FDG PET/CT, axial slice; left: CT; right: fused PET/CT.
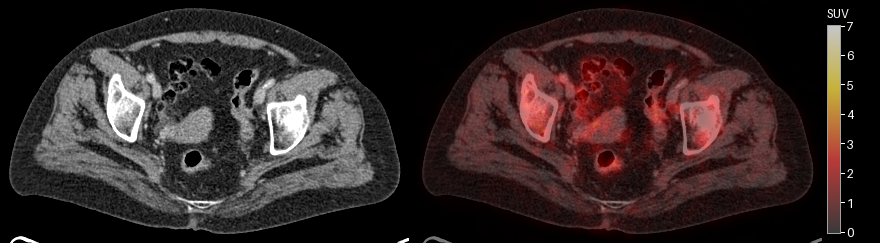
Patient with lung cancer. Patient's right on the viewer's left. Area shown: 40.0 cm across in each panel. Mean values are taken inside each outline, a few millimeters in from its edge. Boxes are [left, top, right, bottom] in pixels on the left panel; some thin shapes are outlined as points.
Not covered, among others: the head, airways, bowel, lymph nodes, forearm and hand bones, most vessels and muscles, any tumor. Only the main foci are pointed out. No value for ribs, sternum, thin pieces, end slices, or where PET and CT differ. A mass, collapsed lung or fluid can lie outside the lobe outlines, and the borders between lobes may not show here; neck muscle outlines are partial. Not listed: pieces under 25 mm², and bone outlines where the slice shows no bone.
Pelvic level.
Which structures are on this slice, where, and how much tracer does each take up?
[{"structure": "left external iliac or femoral artery", "location": "[265, 78, 275, 86]"}, {"structure": "right external iliac or femoral artery", "location": "[146, 73, 155, 82]"}, {"structure": "left external iliac or femoral vein", "location": "[254, 84, 265, 103]"}, {"structure": "right external iliac or femoral vein", "location": "[153, 81, 161, 99]"}, {"structure": "left gluteus maximus", "location": "outline 356,156 361,156 369,169 367,179 362,182 299,189 252,211 233,208 248,193 277,176", "uptake": "SUVmean 0.6"}, {"structure": "right gluteus maximus", "location": "outline 53,129 71,143 138,173 169,198 172,206 154,208 90,175 46,165 40,160 39,147", "uptake": "SUVmean 0.6"}, {"structure": "left gluteus medius", "location": "[314, 109, 358, 162]", "uptake": "SUVmean 0.7"}, {"structure": "right gluteus medius", "location": "[53, 80, 88, 139]", "uptake": "SUVmean 0.7"}, {"structure": "left gluteus minimus", "location": "outline 328,103 338,106 332,126 315,145 296,154 294,150", "uptake": "SUVmean 0.8"}, {"structure": "right gluteus minimus", "location": "outline 86,80 92,81 96,100 110,124 112,134 99,128 83,106 80,95 83,81", "uptake": "SUVmean 0.8"}, {"structure": "left iliopsoas", "location": "[270, 72, 330, 99]", "uptake": "SUVmean 1.0"}, {"structure": "right iliopsoas", "location": "[97, 55, 147, 97]", "uptake": "SUVmean 1.0"}, {"structure": "left ilium and acetabulum", "location": "[266, 95, 309, 154]", "uptake": "SUVmean 1.6"}, {"structure": "right ilium and acetabulum", "location": "[106, 75, 144, 142]", "uptake": "SUVmean 2.2"}, {"structure": "sacrum", "location": "[183, 200, 219, 209]"}]